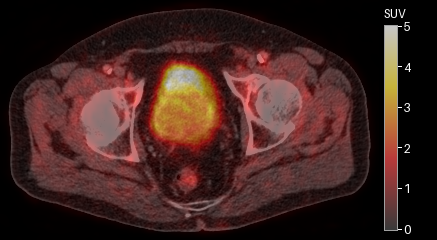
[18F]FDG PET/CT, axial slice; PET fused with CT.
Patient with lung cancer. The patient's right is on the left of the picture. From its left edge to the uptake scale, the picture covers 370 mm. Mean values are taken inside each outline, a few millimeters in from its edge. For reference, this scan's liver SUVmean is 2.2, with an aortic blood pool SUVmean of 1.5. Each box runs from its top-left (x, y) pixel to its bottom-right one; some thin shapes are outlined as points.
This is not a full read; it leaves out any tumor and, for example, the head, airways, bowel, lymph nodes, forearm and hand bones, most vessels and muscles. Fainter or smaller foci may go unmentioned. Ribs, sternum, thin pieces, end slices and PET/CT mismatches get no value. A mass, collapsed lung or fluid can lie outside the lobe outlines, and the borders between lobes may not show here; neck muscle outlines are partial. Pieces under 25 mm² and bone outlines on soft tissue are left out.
Pelvic level.
Urinary bladder (154, 69) to (214, 135): peak over SUV 5, where the scale ends. Left external iliac or femoral artery at (257, 52) to (267, 62). The right external iliac or femoral artery is at (104, 64) to (112, 73). Left external iliac or femoral vein: (247, 55) to (256, 68). Right external iliac or femoral vein at (113, 66) to (124, 76). The left gluteus maximus is at (219, 146) to (350, 214), SUVmean about 0.5. Right gluteus maximus (36, 163) to (172, 220): SUVmean about 0.6. The left gluteus medius is at (308, 132) to (335, 153). The right gluteus medius is at (25, 103) to (66, 164), SUVmean about 0.8. Left gluteus minimus at (299, 97) to (323, 139). Right gluteus minimus, outline (57, 115) (63, 117) (70, 130) (93, 153) (79, 153) (60, 137) (53, 125), SUVmean about 0.8. Left iliopsoas, (264, 54) to (307, 76), SUVmean about 0.8. The right iliopsoas is at (68, 69) to (109, 88), SUVmean about 0.8. Left hip bone around the acetabulum, (222, 72) to (293, 154), SUVmean about 0.9. The right ilium and acetabulum are at (88, 80) to (144, 160), SUVmean about 0.8. Coccyx or lowest sacrum: (170, 197) to (223, 210). Left femur (255, 78) to (302, 124): SUVmean about 0.5. Right femur (79, 99) to (119, 135): SUVmean about 0.5.
Increased uptake in or close to the urinary bladder lies at (164, 68) to (202, 90); peak over SUV 5, where the scale ends.